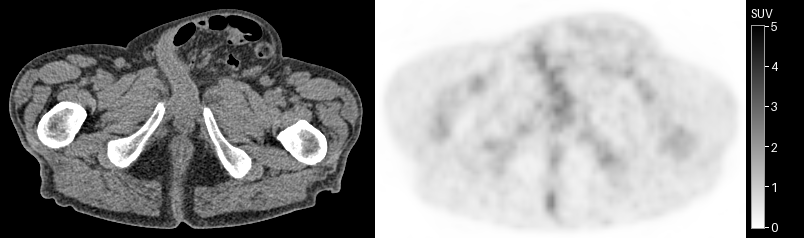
18F-FDG PET/CT, axial slice; left: CT; right: PET, darker meaning more uptake.
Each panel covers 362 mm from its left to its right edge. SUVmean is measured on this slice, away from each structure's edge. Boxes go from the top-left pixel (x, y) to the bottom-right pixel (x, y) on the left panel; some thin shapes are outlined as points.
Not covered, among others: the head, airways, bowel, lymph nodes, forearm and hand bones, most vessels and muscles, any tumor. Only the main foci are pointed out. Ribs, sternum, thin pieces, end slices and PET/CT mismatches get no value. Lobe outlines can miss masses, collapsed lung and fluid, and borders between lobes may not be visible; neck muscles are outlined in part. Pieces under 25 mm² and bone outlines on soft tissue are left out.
The slice passes through the pelvis.
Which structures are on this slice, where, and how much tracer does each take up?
Left gluteus maximus (196, 171) to (315, 215): mean SUV 0.5. Right gluteus maximus, (50, 156) to (158, 213), mean SUV 0.5. The left iliopsoas muscle is at (287, 108) to (306, 121). The right iliopsoas muscle is at (64, 88) to (86, 101). Left ischiopubic ramus and ischium, outline (205, 108) (209, 109) (223, 138) (249, 158) (250, 166) (243, 176) (233, 176) (223, 165) (205, 123), mean SUV 1.4. The right ischiopubic ramus and ischium are at outline (159, 103) (164, 106) (163, 115) (139, 154) (126, 166) (115, 165) (108, 155) (108, 144) (135, 134), mean SUV 1.2. Left femur, (277, 120) to (326, 164), mean SUV 1.2. Right femur (37, 101) to (86, 148): mean SUV 1.0.